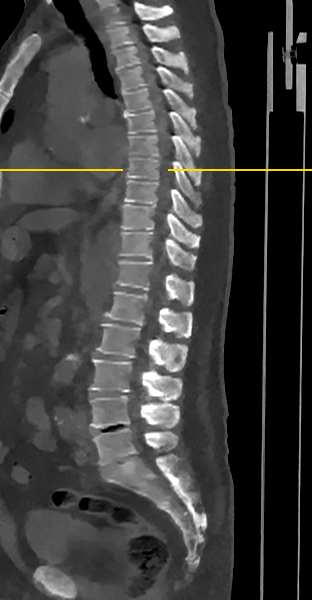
The yellow line on this side view shows where the following axial slice lies.
The line crosses the T8 vertebral body.
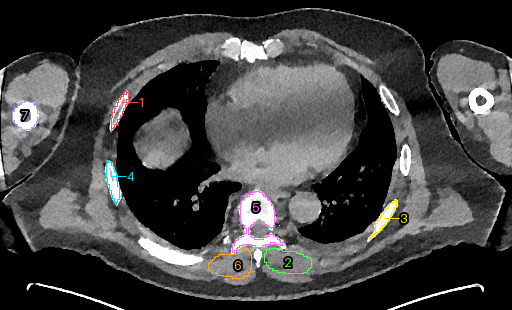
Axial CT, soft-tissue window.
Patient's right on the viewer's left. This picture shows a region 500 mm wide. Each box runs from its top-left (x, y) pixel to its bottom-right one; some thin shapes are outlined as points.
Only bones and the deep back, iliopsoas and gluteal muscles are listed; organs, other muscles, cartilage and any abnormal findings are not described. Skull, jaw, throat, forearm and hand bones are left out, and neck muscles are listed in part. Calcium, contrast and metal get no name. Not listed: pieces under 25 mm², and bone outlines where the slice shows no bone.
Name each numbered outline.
1: right rib 6
2: left paraspinal muscles
3: left rib 8
4: right rib 7
5: T8
6: right paraspinal muscles
7: right humerus
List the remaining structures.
Part of T7: (254, 249) to (260, 265)
Left rib 6: (380, 85) to (397, 113)
Left rib 7: (400, 145) to (410, 175)
Right rib 8: outline (140, 239) (148, 239) (161, 248) (183, 256) (202, 255) (203, 258) (191, 264) (175, 264) (149, 252) (138, 242)
Sternum: (240, 41) to (266, 61)
Left humerus: (470, 87) to (493, 114)